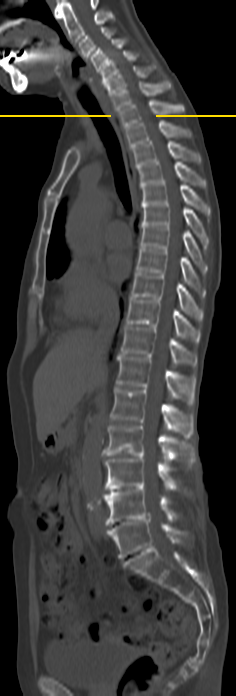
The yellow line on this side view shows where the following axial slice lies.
The line crosses the T1 vertebral body.
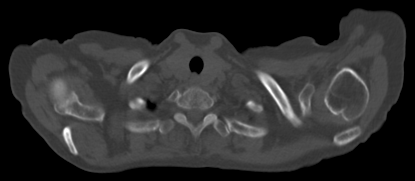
Axial CT, bone window.
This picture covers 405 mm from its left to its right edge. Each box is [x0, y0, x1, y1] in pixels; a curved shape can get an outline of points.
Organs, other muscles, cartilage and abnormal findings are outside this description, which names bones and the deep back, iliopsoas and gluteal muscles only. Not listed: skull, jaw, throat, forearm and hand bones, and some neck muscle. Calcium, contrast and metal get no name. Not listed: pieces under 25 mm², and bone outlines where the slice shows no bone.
On this slice:
- T1 vertebra: [175, 88, 213, 110] and [174, 116, 211, 139]
- Part of T2: [204, 114, 230, 136] and [158, 120, 173, 133] and [175, 114, 185, 118]
- Left 1st rib: [247, 101, 262, 111]
- Left 2nd rib: [225, 118, 266, 136]
- Right 1st rib: [130, 98, 144, 109]
- Right 2nd rib: [126, 121, 161, 131]
- Left clavicle: outline 256,70 267,73 274,80 304,124 295,125 285,116
- Right clavicle: [126, 59, 150, 85]
- Left humerus: [323, 67, 368, 122]
- Right humerus: [48, 78, 73, 100]
- Left scapula: [297, 88, 313, 121] and [334, 126, 360, 145]
- Right scapula: [53, 92, 104, 121] and [62, 124, 77, 153]
- Left deep back muscles: [200, 130, 226, 153]
- Right deep back muscles: [160, 127, 189, 150]